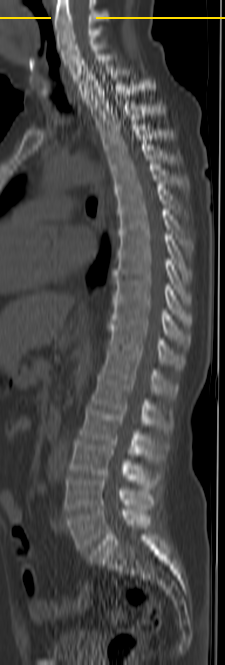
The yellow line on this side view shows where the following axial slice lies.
The line crosses the C2 vertebral body.
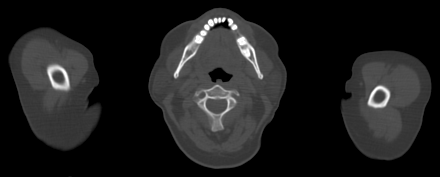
Axial CT, bone window.
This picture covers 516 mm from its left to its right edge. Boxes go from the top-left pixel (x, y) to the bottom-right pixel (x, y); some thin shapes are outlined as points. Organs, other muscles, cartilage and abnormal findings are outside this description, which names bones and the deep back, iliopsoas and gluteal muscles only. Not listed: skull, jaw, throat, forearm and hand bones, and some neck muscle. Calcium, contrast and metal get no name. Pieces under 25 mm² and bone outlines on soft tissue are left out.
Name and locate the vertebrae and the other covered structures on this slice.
C2 vertebra at outline (216, 85) (226, 90) (235, 90) (238, 95) (231, 95) (236, 102) (221, 117) (223, 128) (214, 131) (211, 129) (212, 119) (196, 102) (205, 93) (201, 92) (196, 96) (195, 93). The left humerus is at (367, 84) to (389, 108). The right humerus is at (47, 63) to (69, 90).